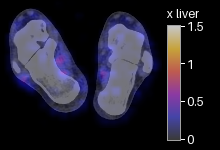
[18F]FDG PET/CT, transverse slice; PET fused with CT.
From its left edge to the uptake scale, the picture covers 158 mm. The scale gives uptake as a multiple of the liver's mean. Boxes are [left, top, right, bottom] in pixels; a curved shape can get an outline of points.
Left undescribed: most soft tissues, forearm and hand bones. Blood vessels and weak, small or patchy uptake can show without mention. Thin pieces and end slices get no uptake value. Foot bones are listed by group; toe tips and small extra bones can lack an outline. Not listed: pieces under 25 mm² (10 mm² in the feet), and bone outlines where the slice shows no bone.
Ankle or foot level.
The left fibula is at [140, 50, 151, 71]. Right fibula at [13, 57, 19, 71]. Left tarsal bones [98, 24, 142, 114]: mean uptake 0.1 times the liver's. The right tarsal bones are at [14, 20, 78, 103], mean uptake 0.1 times the liver's.